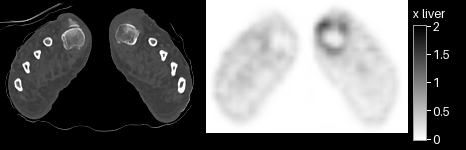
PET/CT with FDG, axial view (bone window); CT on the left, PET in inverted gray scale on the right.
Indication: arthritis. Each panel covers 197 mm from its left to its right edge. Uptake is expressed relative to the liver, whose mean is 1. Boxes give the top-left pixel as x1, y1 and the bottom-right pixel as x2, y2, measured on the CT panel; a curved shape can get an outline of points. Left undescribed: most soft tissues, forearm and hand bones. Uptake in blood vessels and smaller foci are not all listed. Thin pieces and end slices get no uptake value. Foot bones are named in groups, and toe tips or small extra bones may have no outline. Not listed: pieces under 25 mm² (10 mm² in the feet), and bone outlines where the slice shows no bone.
Ankle or foot level.
Left metatarsal bones: x1=116 y1=21 x2=139 y2=46 and x1=177 y1=76 x2=186 y2=94 and x1=160 y1=49 x2=167 y2=60 and x1=170 y1=61 x2=176 y2=75 and x1=148 y1=36 x2=158 y2=46. Right metatarsal bones x1=61 y1=23 x2=84 y2=49 and x1=15 y1=78 x2=23 y2=92 and x1=42 y1=36 x2=52 y2=46 and x1=22 y1=61 x2=29 y2=74 and x1=33 y1=49 x2=40 y2=58: mean uptake 0.2 times the liver's.
Focal uptake near the midline, next to the left metatarsal bones, at x1=110 y1=19 x2=127 y2=41: peak uptake 1.4 times the liver's mean. Focal uptake at the edge of the left metatarsal bones, at x1=132 y1=21 x2=141 y2=33: peak uptake 1.1 times the liver's mean. A blood vessel, other physiologic uptake, inflammation or a lesion can look like this.